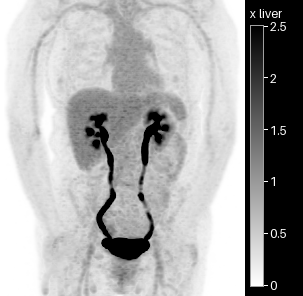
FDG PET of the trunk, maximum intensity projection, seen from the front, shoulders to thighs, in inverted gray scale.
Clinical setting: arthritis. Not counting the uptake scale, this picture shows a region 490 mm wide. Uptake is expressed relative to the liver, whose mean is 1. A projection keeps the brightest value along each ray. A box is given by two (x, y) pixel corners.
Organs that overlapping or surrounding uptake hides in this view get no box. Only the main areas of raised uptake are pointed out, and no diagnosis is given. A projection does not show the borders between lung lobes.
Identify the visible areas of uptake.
Heart (108, 59)-(167, 100): peak uptake 1.2 times the liver's mean. Liver (65, 87)-(152, 172): projected value about 1.1 x the liver's mean. Spleen (156, 92)-(187, 125): projected value about 0.9 x the liver's mean. Left kidney, (139, 102)-(176, 152), peak above 2.5 times the liver's mean, the top of the scale. Right kidney, (79, 104)-(112, 155), peak above 2.5 times the liver's mean, the top of the scale. Urinary bladder (100, 228)-(153, 261): peak above 2.5 times the liver's mean, the top of the scale.
Further increased uptake at (105, 147)-(113, 185) (peak above 2.5 times the liver's mean, the top of the scale) lies outside the named organs, though on this projection it may overlap them. There is also increased uptake at (95, 186)-(115, 234), (146, 212)-(153, 231) and (137, 191)-(143, 202) on this projection (highest among them: peak above 2.5 times the liver's mean, the top of the scale).